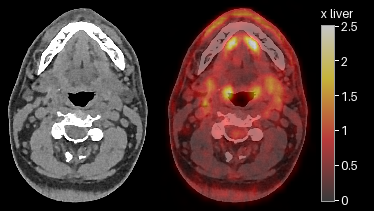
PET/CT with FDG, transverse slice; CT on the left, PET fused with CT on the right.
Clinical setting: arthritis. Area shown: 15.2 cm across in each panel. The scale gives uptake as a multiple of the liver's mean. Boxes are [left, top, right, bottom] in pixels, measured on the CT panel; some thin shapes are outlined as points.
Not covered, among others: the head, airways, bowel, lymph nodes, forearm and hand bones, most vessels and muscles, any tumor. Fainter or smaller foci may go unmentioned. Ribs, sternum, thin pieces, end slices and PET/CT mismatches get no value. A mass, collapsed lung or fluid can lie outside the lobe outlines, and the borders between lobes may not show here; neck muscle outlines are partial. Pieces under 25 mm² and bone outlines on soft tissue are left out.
Level of the upper cervical spine.
The cervical vertebrae (parts of two levels) are at [51, 110, 101, 143] and [65, 154, 70, 160], mean uptake 0.6 times the liver's.
A focus of increased uptake lies at the level of the upper neck, over 4 cm in front of the spine, at [84, 36, 98, 51]; peak above 2.5 times the liver's mean, the top of the scale. A focus of increased uptake lies at the level of the upper neck, over 4 cm in front of the spine, near the midline, at [66, 37, 77, 49]; peak uptake 2.4 times the liver's mean. Focal uptake at the level of the upper neck, near the midline, in front of the spine, at [63, 86, 72, 98]: peak uptake 2.3 times the liver's mean. There is a focus of increased uptake at the level of the upper neck, left of the midline, in front of the spine (peak uptake 1.8 times the liver's mean), at [91, 87, 99, 97]. There is a focus of increased uptake at the level of the upper neck, over 4 cm in front of the spine (peak uptake 1.6 times the liver's mean), at [51, 18, 64, 27]. There is a focus of increased uptake at the level of the upper neck, over 4 cm in front of the spine, near the midline (peak uptake 1.4 times the liver's mean), at [74, 13, 90, 14].